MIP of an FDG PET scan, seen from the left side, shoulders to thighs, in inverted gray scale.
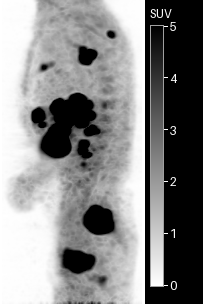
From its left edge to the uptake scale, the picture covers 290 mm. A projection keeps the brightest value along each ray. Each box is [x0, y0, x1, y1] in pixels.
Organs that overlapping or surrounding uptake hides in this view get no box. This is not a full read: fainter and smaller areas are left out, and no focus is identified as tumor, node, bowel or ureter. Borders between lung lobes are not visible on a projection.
| Structure | Location | Uptake |
|---|---|---|
| bladder | [58, 245, 96, 276] | peak above the display maximum of SUV 5 |
| kidney region | [70, 122, 114, 175] | peak above the display maximum of SUV 5 |
A focus of increased uptake lies at the level of the chest, at [77, 45, 98, 66]; peak above the display maximum of SUV 5. A focus of increased uptake lies at the level of the abdomen, at [49, 97, 64, 113]; peak above the display maximum of SUV 5. There is a focus of increased uptake at the level of the abdomen (peak above the display maximum of SUV 5), at [74, 117, 89, 128]. An area of increased uptake lies at the level of the abdomen, covering [39, 126, 71, 159]; peak above the display maximum of SUV 5. A focus of increased uptake lies at the level of the abdomen, at [68, 93, 95, 120]; peak above the display maximum of SUV 5. Increased uptake at the level of the pelvis covers [81, 204, 114, 235] (peak above the display maximum of SUV 5).
Further increased uptake at [98, 276, 105, 283] (SUV up to 4.6 here) lies outside the named organs, though on this projection it may overlap them.